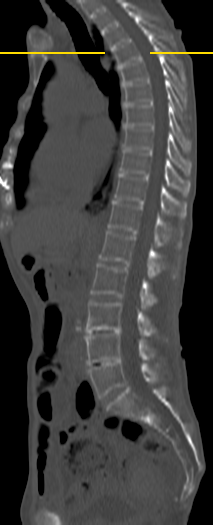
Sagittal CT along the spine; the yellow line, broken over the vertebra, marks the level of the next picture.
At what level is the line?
The slice is at T5.
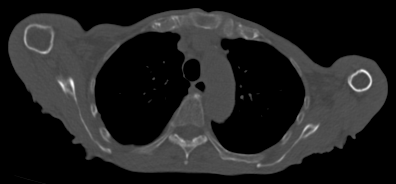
CT, axial slice, bone window.
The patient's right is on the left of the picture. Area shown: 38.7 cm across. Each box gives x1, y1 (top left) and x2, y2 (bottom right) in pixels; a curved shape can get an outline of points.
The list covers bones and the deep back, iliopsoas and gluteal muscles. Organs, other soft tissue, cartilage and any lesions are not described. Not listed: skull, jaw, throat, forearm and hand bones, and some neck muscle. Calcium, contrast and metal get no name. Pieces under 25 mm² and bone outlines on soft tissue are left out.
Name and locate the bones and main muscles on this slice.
| Structure | Location |
|---|---|
| T5 vertebra | x1=173 y1=95 x2=203 y2=125 and x1=174 y1=137 x2=206 y2=156 |
| part of T6 | x1=170 y1=134 x2=180 y2=141 and x1=193 y1=135 x2=204 y2=139 |
| left 1st rib | x1=247 y1=29 x2=266 y2=41 |
| left 2nd rib | x1=290 y1=58 x2=301 y2=74 |
| left 3rd rib | x1=304 y1=97 x2=309 y2=108 |
| left 4th rib | x1=296 y1=112 x2=303 y2=124 |
| left 5th rib | x1=282 y1=132 x2=290 y2=144 |
| left 6th rib | outline 206,130 229,152 261,156 255,162 223,158 208,139 |
| right 1st rib | x1=145 y1=21 x2=160 y2=31 |
| right 2nd rib | x1=104 y1=45 x2=118 y2=60 |
| right 3rd rib | x1=91 y1=78 x2=95 y2=93 |
| right 4th rib | x1=91 y1=105 x2=96 y2=116 |
| right 5th rib | x1=100 y1=128 x2=109 y2=142 |
| right 6th rib | x1=141 y1=126 x2=170 y2=152 |
| sternum | x1=187 y1=12 x2=223 y2=28 |
| left clavicle | x1=221 y1=19 x2=235 y2=36 |
| left humerus | x1=347 y1=68 x2=372 y2=92 |
| right humerus | x1=23 y1=23 x2=54 y2=54 |
| left scapula | outline 309,122 317,123 317,128 305,138 299,140 280,161 273,165 257,165 260,160 263,164 276,161 291,147 |
| right scapula | outline 67,76 73,81 81,116 92,137 108,148 108,152 90,138 80,118 78,107 59,84 58,77 |
| left deep back muscles | x1=193 y1=148 x2=216 y2=164 |
| right deep back muscles | x1=159 y1=145 x2=183 y2=161 |